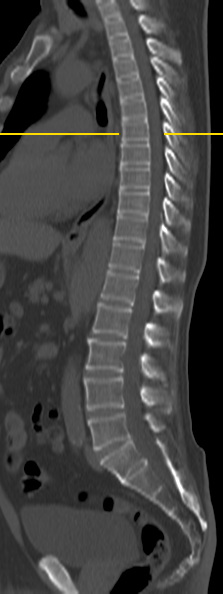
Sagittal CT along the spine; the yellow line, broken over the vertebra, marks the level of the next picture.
The slice is at T7.
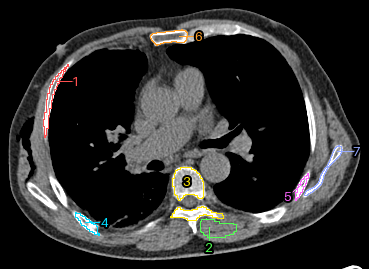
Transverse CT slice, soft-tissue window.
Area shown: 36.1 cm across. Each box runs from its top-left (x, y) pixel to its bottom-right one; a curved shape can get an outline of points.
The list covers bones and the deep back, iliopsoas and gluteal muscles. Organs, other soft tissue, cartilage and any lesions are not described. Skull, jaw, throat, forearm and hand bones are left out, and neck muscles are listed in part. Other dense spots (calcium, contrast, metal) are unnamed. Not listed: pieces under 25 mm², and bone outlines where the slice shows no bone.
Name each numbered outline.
1: right rib 5
2: left paraspinal muscles
3: T7
4: right rib 7
5: left rib 6
6: sternum
7: left scapula
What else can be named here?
Part of T6: (189, 221) to (196, 231)
Left rib 4: (234, 27) to (257, 35)
Left rib 5: (306, 96) to (314, 151)
Left rib 7: (254, 207) to (283, 222)
Right rib 6: (50, 178) to (66, 206)
Right rib 8: (146, 222) to (156, 230)
Right scapula: (28, 183) to (55, 208)
Right paraspinal muscles: (150, 219) to (188, 242)